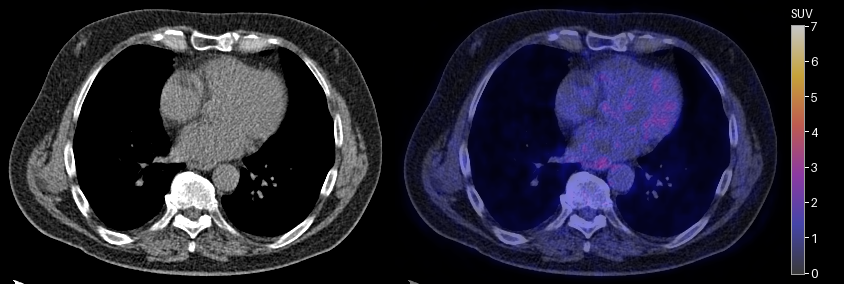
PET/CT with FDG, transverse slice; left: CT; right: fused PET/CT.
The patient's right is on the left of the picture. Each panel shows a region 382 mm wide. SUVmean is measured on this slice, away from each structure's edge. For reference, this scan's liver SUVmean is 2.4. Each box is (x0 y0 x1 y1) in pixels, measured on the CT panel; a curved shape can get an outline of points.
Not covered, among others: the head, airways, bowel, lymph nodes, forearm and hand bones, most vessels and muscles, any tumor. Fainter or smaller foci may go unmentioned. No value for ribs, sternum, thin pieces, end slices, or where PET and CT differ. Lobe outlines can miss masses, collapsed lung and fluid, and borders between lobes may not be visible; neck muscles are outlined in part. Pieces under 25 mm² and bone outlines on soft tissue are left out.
Thoracic level.
[{"structure": "lower lobe of the left lung", "location": "(222 148 333 235)", "uptake": "mean SUV 0.5, well below the liver"}, {"structure": "lower lobe of the right lung", "location": "(74 93 184 230)", "uptake": "mean SUV 0.5, well below the liver"}, {"structure": "middle lobe of the right lung", "location": "(88 45 173 129)", "uptake": "mean SUV 0.3, well below the liver"}, {"structure": "upper lobe of the left lung", "location": "(262 48 333 153)", "uptake": "mean SUV 0.3, well below the liver"}, {"structure": "heart muscle", "location": "outline 255,71 271,71 279,76 287,91 287,109 276,133 264,144 251,149 245,142 264,131 277,110 278,93 274,83 270,79 257,79 237,101 215,103 235,83", "uptake": "mean SUV 1.4, below the liver"}, {"structure": "left atrium", "location": "(177 122 244 164)", "uptake": "mean SUV 1.3, below the liver"}, {"structure": "right atrium", "location": "(157 76 201 124)", "uptake": "mean SUV 1.1, below the liver"}, {"structure": "left ventricle", "location": "(212 79 277 141)", "uptake": "mean SUV 1.5, below the liver"}, {"structure": "right ventricle", "location": "(186 57 256 104)", "uptake": "mean SUV 1.2, below the liver"}, {"structure": "aorta", "location": "(212 163 239 192)", "uptake": "mean SUV 1.3, below the liver"}, {"structure": "left paraspinal muscles", "location": "(198 231 244 255)", "uptake": "mean SUV 0.8"}, {"structure": "right paraspinal muscles", "location": "(145 231 187 255)", "uptake": "mean SUV 0.7"}, {"structure": "sternum", "location": "(191 33 230 50)"}, {"structure": "vertebrae (parts of three levels)", "location": "(170 173 214 209) and (175 216 191 222) and (200 216 208 219) and (172 219 210 236) and (189 242 194 250)", "uptake": "mean SUV 1.3"}, {"structure": "right ribs", "location": "(74 71 97 118) and (65 145 74 176) and (72 188 88 218) and (152 204 174 229) and (100 230 133 244)"}, {"structure": "left ribs", "location": "(306 62 328 95) and (334 116 342 145) and (320 170 336 196) and (213 208 231 230) and outline 308,219 311,221 307,229 303,230 296,238 282,246 266,246 276,242 280,237"}]